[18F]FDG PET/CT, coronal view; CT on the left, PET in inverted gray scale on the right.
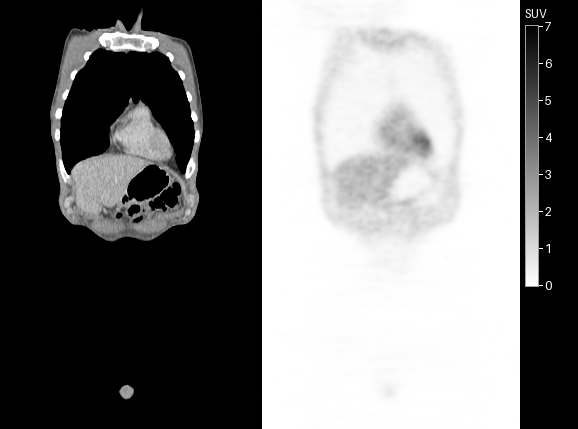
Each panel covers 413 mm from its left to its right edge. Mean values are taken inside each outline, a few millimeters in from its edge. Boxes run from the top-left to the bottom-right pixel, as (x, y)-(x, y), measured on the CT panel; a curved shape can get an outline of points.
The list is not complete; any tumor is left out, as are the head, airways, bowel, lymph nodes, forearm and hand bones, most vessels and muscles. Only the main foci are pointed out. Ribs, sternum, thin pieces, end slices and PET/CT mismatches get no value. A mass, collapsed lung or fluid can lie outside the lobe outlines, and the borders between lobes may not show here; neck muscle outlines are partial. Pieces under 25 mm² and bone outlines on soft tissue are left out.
The plane lies in the front part of the trunk.
Liver, (71, 155)-(150, 214), SUVmean about 1.8. Right lower lobe: (63, 155)-(82, 171). Right middle lobe, (60, 101)-(122, 158), SUVmean about 0.2. Left upper lobe (128, 52)-(194, 169): SUVmean about 0.2. Right upper lobe (67, 51)-(129, 110): SUVmean about 0.2. Stomach, (120, 163)-(170, 205), SUVmean about 0.4. Myocardium: (151, 127)-(173, 158). The left ventricle is at (159, 137)-(168, 153). Right ventricle (115, 105)-(162, 158): SUVmean about 1.9. Sternum: (110, 32)-(145, 50). Right ribs at (99, 34)-(110, 44) and (85, 52)-(90, 61) and (71, 71)-(76, 80) and (63, 90)-(68, 100) and (56, 109)-(60, 119) and (56, 129)-(59, 140) and (60, 161)-(68, 181). The left ribs are at (145, 37)-(157, 48) and (167, 52)-(172, 61) and (179, 71)-(183, 80) and (186, 92)-(190, 102) and (191, 112)-(195, 121) and (195, 131)-(197, 141) and (185, 159)-(194, 177).